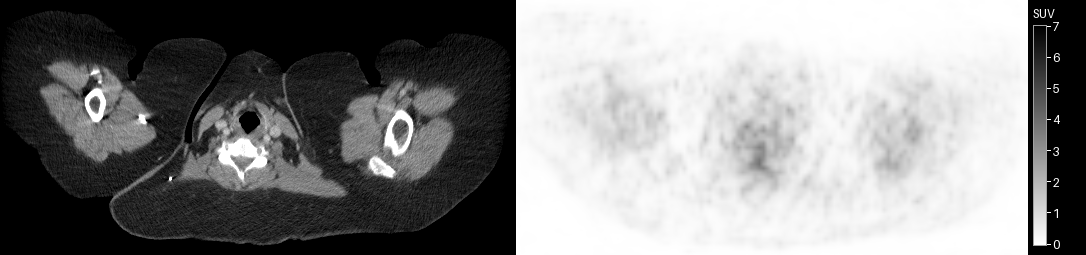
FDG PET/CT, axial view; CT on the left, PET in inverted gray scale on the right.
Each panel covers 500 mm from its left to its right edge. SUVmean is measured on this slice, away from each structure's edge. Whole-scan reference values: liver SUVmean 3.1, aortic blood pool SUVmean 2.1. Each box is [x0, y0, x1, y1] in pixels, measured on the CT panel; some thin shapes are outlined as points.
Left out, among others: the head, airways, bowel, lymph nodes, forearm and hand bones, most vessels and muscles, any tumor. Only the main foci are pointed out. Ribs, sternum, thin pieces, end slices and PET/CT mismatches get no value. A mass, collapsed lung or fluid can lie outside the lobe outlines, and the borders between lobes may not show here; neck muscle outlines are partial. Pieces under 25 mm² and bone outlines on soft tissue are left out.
Level of the middle cervical spine.
[{"structure": "left deep back muscles (part)", "location": "[246, 169, 270, 185]", "uptake": "SUVmean 1.8"}, {"structure": "right deep back muscles (part)", "location": "[212, 164, 233, 183]", "uptake": "SUVmean 1.1"}, {"structure": "left humerus", "location": "[384, 110, 412, 155]", "uptake": "SUVmean 1.8"}, {"structure": "right humerus", "location": "[85, 88, 105, 122]", "uptake": "SUVmean 1.4"}, {"structure": "left scapula", "location": "[370, 157, 394, 176]", "uptake": "SUVmean 1.9"}, {"structure": "cervical vertebra", "location": "outline 238,140 248,140 256,149 256,154 251,156 228,154 237,170 243,172 242,179 231,163 218,159 223,153 218,151 223,143 233,144 and [261, 147, 267, 154] and [246, 160, 265, 170]", "uptake": "SUVmean 2.9"}]